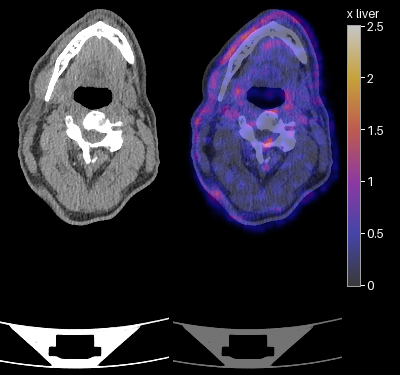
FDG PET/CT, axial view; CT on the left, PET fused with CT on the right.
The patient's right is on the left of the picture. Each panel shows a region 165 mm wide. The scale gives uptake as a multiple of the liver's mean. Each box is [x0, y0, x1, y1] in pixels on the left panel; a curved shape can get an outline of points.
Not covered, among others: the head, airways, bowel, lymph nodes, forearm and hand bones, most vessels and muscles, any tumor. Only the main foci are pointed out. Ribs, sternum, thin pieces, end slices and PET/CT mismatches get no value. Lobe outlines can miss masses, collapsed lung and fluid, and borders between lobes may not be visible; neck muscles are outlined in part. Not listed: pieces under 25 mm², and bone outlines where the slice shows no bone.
Level of the upper cervical spine.
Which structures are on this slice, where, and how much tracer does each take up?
Cervical vertebrae (parts of two levels): [85, 111, 104, 127] and [67, 116, 72, 124] and [94, 121, 121, 150] and [70, 124, 78, 129] and [68, 128, 95, 163].